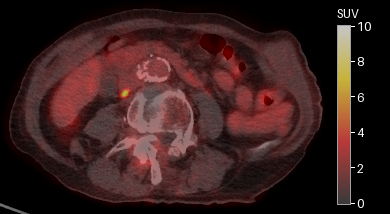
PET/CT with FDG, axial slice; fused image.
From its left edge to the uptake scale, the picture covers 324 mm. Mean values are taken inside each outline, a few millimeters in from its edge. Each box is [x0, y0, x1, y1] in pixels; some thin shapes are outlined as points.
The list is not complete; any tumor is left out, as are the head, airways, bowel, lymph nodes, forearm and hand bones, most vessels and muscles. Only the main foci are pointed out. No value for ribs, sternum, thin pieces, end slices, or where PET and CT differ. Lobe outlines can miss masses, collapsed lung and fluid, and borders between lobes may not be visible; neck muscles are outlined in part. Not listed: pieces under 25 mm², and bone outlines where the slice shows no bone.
Abdominal level.
[{"structure": "gallbladder", "location": "[104, 60, 109, 70]"}, {"structure": "liver", "location": "[51, 57, 101, 126]", "uptake": "SUVmean 2.4"}, {"structure": "aorta", "location": "[141, 57, 170, 81]", "uptake": "SUVmean 2.0"}, {"structure": "inferior vena cava", "location": "[119, 73, 140, 90]"}, {"structure": "left deep back muscles", "location": "[167, 151, 226, 193]", "uptake": "SUVmean 0.9"}, {"structure": "right deep back muscles", "location": "[90, 157, 148, 195]", "uptake": "SUVmean 0.9"}, {"structure": "left psoas", "location": "[195, 94, 221, 136]", "uptake": "SUVmean 0.6"}, {"structure": "right psoas", "location": "[86, 105, 120, 141]", "uptake": "SUVmean 0.7"}, {"structure": "left ilium", "location": "[254, 141, 277, 150]"}, {"structure": "vertebrae (parts of two levels)", "location": "[147, 91, 196, 152] and [127, 95, 146, 131] and [141, 135, 154, 145] and outline 126,138 140,140 142,146 148,144 154,148 159,181 152,182 152,162 147,154 144,158 140,156 141,151 139,148 135,150 134,143 108,155 112,148 and [169, 149, 178, 154] and [135, 149, 144, 159]", "uptake": "SUVmean 1.4"}]
There is increased uptake at [121, 90, 129, 97] (peak SUV 8.6 in this picture).